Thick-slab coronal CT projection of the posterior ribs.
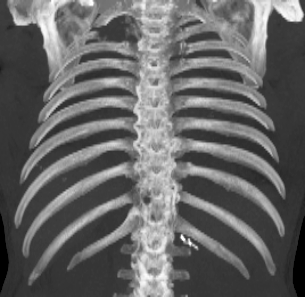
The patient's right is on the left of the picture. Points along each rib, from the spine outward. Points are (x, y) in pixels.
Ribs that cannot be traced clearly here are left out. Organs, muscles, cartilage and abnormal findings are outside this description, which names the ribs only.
Right rib 1: (126, 10) (105, 17)
Right rib 4: (124, 49) (103, 46) (84, 50)
Right rib 5: (123, 64) (102, 63) (82, 68)
Right rib 6: (123, 82) (102, 83) (82, 87)
Right rib 7: (124, 102) (103, 101) (82, 107)
Right rib 8: (125, 123) (104, 124) (83, 131)
Right rib 9: (125, 144) (104, 146) (83, 156)
Right rib 10: (125, 169) (105, 175) (84, 186)
Right rib 11: (127, 197) (106, 207) (84, 219)
Right rib 12: (125, 226) (103, 242) (82, 255)
Left rib 1: (184, 10) (205, 13)
Left rib 2: (184, 19)
Left rib 3: (183, 34) (204, 27)
Left rib 4: (184, 47) (204, 45) (223, 48)
Left rib 5: (182, 65) (203, 62) (223, 64)
Left rib 6: (182, 83) (202, 82) (223, 86)
Left rib 7: (182, 102) (203, 101) (224, 105)
Left rib 8: (183, 123) (204, 123) (225, 128)
Left rib 9: (183, 144) (204, 147) (225, 152)
Left rib 10: (184, 169) (205, 172) (226, 181)
Left rib 11: (185, 196) (206, 206) (225, 217)
Left rib 12: (183, 226) (203, 239) (224, 252)